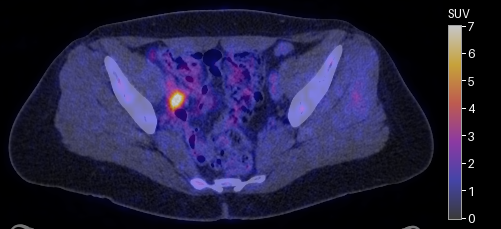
PET/CT with FDG, axial view; fused image.
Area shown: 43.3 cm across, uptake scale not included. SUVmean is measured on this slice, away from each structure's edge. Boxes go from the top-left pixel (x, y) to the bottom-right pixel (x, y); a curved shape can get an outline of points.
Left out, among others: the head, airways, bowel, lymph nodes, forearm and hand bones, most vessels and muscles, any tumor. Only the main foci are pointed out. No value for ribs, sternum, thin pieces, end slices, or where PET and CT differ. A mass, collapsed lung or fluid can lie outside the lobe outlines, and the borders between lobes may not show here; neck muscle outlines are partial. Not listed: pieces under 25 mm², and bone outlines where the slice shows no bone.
Pelvis.
Structures:
- Left external iliac artery: (269, 73) to (277, 83)
- Right external iliac artery: (166, 74) to (174, 86)
- Left external iliac vein: (269, 82) to (282, 100)
- Right external iliac vein: (166, 87) to (179, 101); no mean, as the focus overlaps it
- Left gluteus maximus: outline (377, 113) (385, 128) (385, 138) (376, 149) (312, 167) (285, 186) (271, 187) (267, 183) (281, 159) (295, 148) (343, 133); SUVmean about 0.7
- Right gluteus maximus: outline (64, 128) (97, 131) (160, 154) (182, 174) (190, 189) (174, 189) (133, 167) (80, 152) (67, 143); SUVmean about 0.6
- Left gluteus medius: (304, 47) to (377, 135); SUVmean about 1.3
- Right gluteus medius: (60, 61) to (139, 138); SUVmean about 0.8
- Left gluteus minimus: outline (349, 48) (356, 50) (356, 58) (347, 83) (337, 100) (328, 109) (321, 110) (321, 101) (334, 80) (341, 54); SUVmean about 1.1
- Right gluteus minimus: outline (89, 57) (96, 57) (102, 65) (109, 89) (128, 113) (129, 121) (110, 112) (98, 100) (87, 64); SUVmean about 0.7
- Left iliopsoas: (277, 39) to (337, 92); SUVmean about 0.8
- Right iliopsoas: (104, 42) to (163, 100); SUVmean about 0.9
- Left ilium: outline (338, 45) (339, 60) (327, 90) (307, 118) (294, 126) (289, 120) (292, 99) (314, 78); SUVmean about 1.3
- Right ilium: outline (107, 56) (150, 102) (156, 117) (153, 132) (146, 132) (118, 100) (104, 63); SUVmean about 1.2
- Sacrum: (191, 176) to (263, 190)
A focus of increased uptake lies at the edge of the right external iliac vein, at (169, 90) to (184, 110); peak over SUV 7, where the scale ends.